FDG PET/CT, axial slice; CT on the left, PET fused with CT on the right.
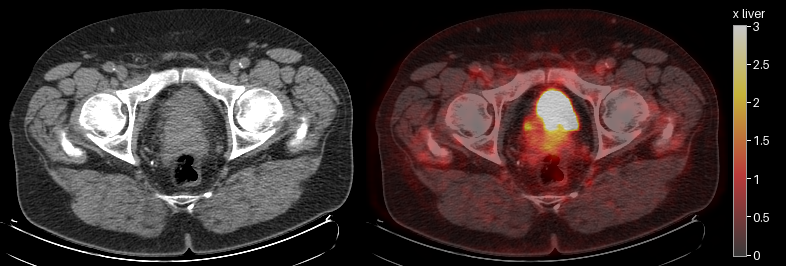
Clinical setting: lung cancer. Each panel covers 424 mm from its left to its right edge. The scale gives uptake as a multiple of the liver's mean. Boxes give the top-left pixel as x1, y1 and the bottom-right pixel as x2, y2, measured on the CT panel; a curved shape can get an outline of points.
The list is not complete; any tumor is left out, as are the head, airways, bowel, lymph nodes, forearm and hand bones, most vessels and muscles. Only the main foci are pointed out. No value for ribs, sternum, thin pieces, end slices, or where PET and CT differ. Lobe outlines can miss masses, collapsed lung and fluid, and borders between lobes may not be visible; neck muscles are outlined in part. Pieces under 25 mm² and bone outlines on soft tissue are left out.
Pelvic level.
Structures:
- Bladder: x1=158 y1=86 x2=207 y2=130; peak above the display maximum of 3 x liver
- Left femoral artery: x1=239 y1=57 x2=249 y2=68
- Right femoral artery: x1=104 y1=62 x2=115 y2=71
- Left femoral vein: x1=229 y1=60 x2=239 y2=74
- Right femoral vein: x1=116 y1=66 x2=126 y2=78
- Left gluteus maximus: x1=200 y1=157 x2=316 y2=231; about 0.3 x liver
- Right gluteus maximus: x1=55 y1=168 x2=161 y2=234; about 0.3 x liver
- Left gluteus medius: x1=304 y1=112 x2=325 y2=144
- Right gluteus medius: x1=31 y1=119 x2=70 y2=162; about 0.5 x liver
- Left iliopsoas muscle: x1=247 y1=61 x2=280 y2=85; about 0.2 x liver
- Right iliopsoas muscle: x1=73 y1=68 x2=108 y2=87; about 0.3 x liver
- Left pelvic bone: outline 188,69 205,70 224,84 244,87 246,92 234,101 233,112 245,126 261,130 268,128 273,133 256,147 230,158 233,137 227,107 201,87 195,76 182,79 183,72; about 0.4 x liver
- Right pelvic bone: outline 155,73 166,73 173,78 151,97 142,101 134,111 130,134 130,152 134,162 131,163 104,150 91,137 95,134 103,136 116,132 128,116 127,105 115,92 135,87; about 0.5 x liver
- Sacrum: outline 205,193 210,193 210,195 208,197 201,196 190,209 188,208 188,202 171,204 156,196 201,196
- Left femur: x1=237 y1=88 x2=284 y2=132 and x1=294 y1=123 x2=305 y2=143; about 0.3 x liver
- Right femur: x1=78 y1=93 x2=125 y2=137 and x1=62 y1=137 x2=80 y2=155; about 0.2 x liver
Increased uptake in or close to the bladder lies at x1=159 y1=125 x2=163 y2=128 and x1=170 y1=89 x2=212 y2=133; highest among them: peak above the display maximum of 3 x liver.